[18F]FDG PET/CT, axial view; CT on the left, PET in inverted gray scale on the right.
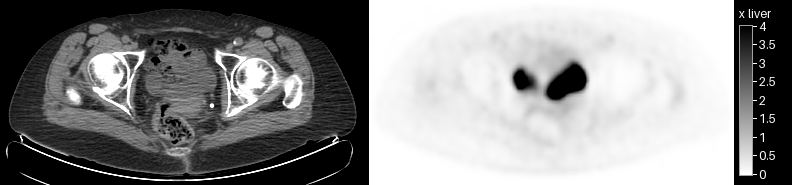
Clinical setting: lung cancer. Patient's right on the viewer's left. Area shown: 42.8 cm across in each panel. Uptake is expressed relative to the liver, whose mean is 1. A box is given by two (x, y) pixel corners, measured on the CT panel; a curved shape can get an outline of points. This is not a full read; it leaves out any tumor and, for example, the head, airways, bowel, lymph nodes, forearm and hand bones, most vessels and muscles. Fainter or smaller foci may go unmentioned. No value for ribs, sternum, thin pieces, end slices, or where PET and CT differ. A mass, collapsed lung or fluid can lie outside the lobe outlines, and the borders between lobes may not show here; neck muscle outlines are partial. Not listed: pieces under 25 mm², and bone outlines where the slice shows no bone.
Pelvis.
On this slice:
Urinary bladder: (184, 65)-(215, 93); peak above 4 times the liver's mean, the top of the scale
Left external iliac or femoral artery: (233, 37)-(242, 45)
Right external iliac or femoral artery: (122, 36)-(129, 42)
Left external iliac or femoral vein: (226, 43)-(233, 51)
Right external iliac or femoral vein: (130, 42)-(136, 49)
Left gluteus maximus: outline (302, 107) (306, 107) (309, 114) (301, 123) (214, 148) (203, 147) (203, 142) (209, 136) (232, 123); mean uptake 0.3 times the liver's
Right gluteus maximus: outline (50, 99) (70, 108) (101, 113) (126, 122) (146, 136) (154, 148) (146, 151) (107, 133) (58, 124) (46, 113); mean uptake 0.3 times the liver's
Right gluteus medius: (48, 49)-(70, 99); mean uptake 0.4 times the liver's
Right gluteus minimus: (69, 51)-(83, 88)
Left iliopsoas: (241, 38)-(264, 55); mean uptake 0.3 times the liver's
Right iliopsoas: (97, 31)-(123, 50); mean uptake 0.3 times the liver's
Left acetabulum, superior pubic ramus and ischium: (216, 51)-(256, 116); mean uptake 0.2 times the liver's
Right hip bone around the acetabulum: (96, 52)-(142, 113); mean uptake 0.3 times the liver's
Coccyx or lowest sacrum: (169, 148)-(188, 155)
Left femur: (237, 57)-(302, 107); mean uptake 0.1 times the liver's
Right femur: (88, 52)-(122, 89) and (69, 91)-(77, 100); mean uptake 0.2 times the liver's
There is also increased uptake at (143, 67)-(167, 91) (peak above 4 times the liver's mean, the top of the scale).